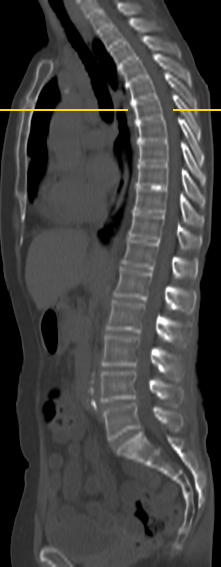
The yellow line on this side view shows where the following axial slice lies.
The line runs through the body of T6.
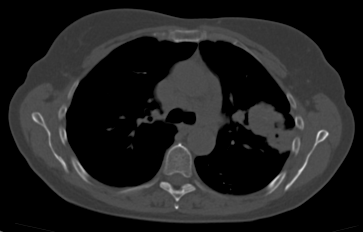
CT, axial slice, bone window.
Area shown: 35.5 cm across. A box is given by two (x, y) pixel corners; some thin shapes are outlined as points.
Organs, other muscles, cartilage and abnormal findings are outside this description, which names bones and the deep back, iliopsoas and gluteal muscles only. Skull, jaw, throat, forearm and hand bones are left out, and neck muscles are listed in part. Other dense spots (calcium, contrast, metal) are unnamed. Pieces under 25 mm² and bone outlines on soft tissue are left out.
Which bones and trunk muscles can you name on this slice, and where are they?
The T6 vertebra is at (165, 144)-(192, 177) and (160, 182)-(195, 200). Left rib 3: (287, 93)-(295, 108). Left rib 4: (296, 116)-(303, 129). Left rib 5: (291, 138)-(299, 154). The left rib 6 is at (265, 173)-(284, 195). Left rib 7 at (194, 180)-(204, 189). The right rib 3 is at (68, 81)-(78, 98). Right rib 4: (59, 105)-(65, 118). The right rib 5 is at (60, 127)-(65, 144). Right rib 6 at (73, 159)-(90, 183). The right rib 7 is at (124, 184)-(151, 193). Sternum at (172, 30)-(203, 41). The left scapula is at outline (322, 129) (326, 130) (328, 135) (315, 146) (303, 170) (285, 189) (312, 148) (317, 132). Right scapula: (32, 112)-(66, 168). Left paraspinal muscles: (182, 193)-(213, 209). Right paraspinal muscles: (140, 190)-(172, 208).